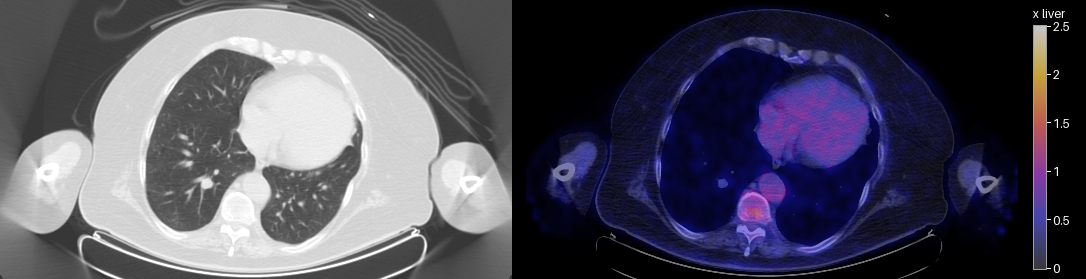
FDG PET/CT, axial slice (lung window); left: CT; right: fused PET/CT.
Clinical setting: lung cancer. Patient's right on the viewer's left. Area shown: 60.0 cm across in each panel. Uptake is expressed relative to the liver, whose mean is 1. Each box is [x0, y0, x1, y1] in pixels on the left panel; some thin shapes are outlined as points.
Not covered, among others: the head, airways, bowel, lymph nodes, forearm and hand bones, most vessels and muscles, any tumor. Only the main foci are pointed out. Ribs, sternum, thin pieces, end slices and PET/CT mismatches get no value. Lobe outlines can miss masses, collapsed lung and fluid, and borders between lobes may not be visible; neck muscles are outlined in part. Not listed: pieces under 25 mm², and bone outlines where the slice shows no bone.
Chest.
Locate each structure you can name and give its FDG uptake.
[{"structure": "left lower lobe", "location": "[260, 146, 360, 243]", "uptake": "mean uptake 0.3 times the liver's"}, {"structure": "right lower lobe", "location": "[146, 114, 255, 230]", "uptake": "mean uptake 0.2 times the liver's"}, {"structure": "right middle lobe", "location": "[160, 48, 274, 128]", "uptake": "mean uptake 0.2 times the liver's"}, {"structure": "left upper lobe", "location": "[351, 117, 361, 147]"}, {"structure": "myocardium", "location": "outline 324,99 340,99 348,106 352,118 349,135 341,149 328,160 316,165 298,165 291,155 299,158 317,156 331,148 343,131 344,111 339,106 331,105 305,121 290,125 284,137 283,125 290,118", "uptake": "mean uptake 0.6 times the liver's"}, {"structure": "left atrium", "location": "[285, 143, 289, 152]"}, {"structure": "right atrium", "location": "[242, 93, 280, 150]", "uptake": "mean uptake 0.8 times the liver's"}, {"structure": "left ventricle", "location": "[285, 106, 344, 157]", "uptake": "mean uptake 0.8 times the liver's"}, {"structure": "right ventricle", "location": "[267, 76, 339, 124]", "uptake": "mean uptake 0.7 times the liver's"}, {"structure": "aorta", "location": "[243, 173, 269, 202]", "uptake": "mean uptake 0.8 times the liver's"}, {"structure": "inferior vena cava", "location": "[252, 147, 265, 155] and [241, 130, 249, 147]"}, {"structure": "left deep back muscles", "location": "[237, 239, 269, 256]", "uptake": "mean uptake 0.4 times the liver's"}, {"structure": "right deep back muscles", "location": "[194, 235, 228, 249]", "uptake": "mean uptake 0.3 times the liver's"}, {"structure": "left humerus", "location": "[460, 176, 480, 192]", "uptake": "mean uptake 0.2 times the liver's"}, {"structure": "right humerus", "location": "[37, 163, 58, 180]", "uptake": "mean uptake 0.2 times the liver's"}, {"structure": "sternum", "location": "[268, 56, 284, 61]"}, {"structure": "vertebrae (parts of two levels)", "location": "[222, 193, 253, 224] and [221, 227, 248, 241] and [228, 248, 232, 255]", "uptake": "mean uptake 1.0 times the liver's"}, {"structure": "right ribs", "location": "[164, 78, 176, 93] and [146, 119, 154, 138] and [140, 160, 144, 184] and [156, 222, 186, 238]"}, {"structure": "left ribs", "location": "[356, 105, 364, 121] and [362, 144, 366, 162] and [343, 183, 352, 206] and outline 319,235 322,235 322,237 317,242 301,251 289,252 282,249 285,247 297,247"}]